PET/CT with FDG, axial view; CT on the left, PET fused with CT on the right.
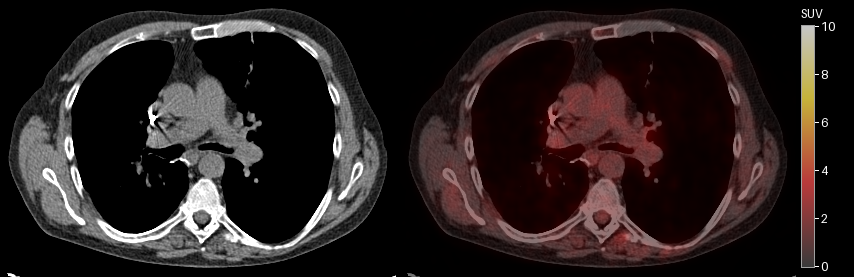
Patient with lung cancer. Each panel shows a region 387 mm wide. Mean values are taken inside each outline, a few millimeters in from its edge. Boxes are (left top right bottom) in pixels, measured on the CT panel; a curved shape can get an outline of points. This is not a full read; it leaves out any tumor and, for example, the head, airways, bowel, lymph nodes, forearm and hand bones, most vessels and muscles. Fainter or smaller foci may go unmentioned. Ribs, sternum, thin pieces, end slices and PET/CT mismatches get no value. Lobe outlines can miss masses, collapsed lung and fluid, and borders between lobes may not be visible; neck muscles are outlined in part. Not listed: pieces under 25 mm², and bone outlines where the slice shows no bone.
Chest.
Outlined structures:
Left lower lobe: (221 148 331 242); SUVmean 0.4
Right lower lobe: (156 161 188 225); SUVmean 0.7
Left upper lobe: (195 32 334 153); SUVmean 0.4
Right upper lobe: (72 41 172 231); SUVmean 0.4
Aorta: (164 83 194 114) and (198 152 225 177); SUVmean 1.5
Pulmonary artery: outline 206,75 217,78 222,84 226,119 262,151 259,160 244,162 232,148 221,142 211,127 189,139 173,137 178,123 195,107 196,83; SUVmean 1.5
Left deep back muscles: (207 235 243 256); SUVmean 1.5
Right deep back muscles: (161 231 195 250); SUVmean 1.1
Left scapula: (339 163 362 198)
Right scapula: outline 46,168 54,173 69,206 84,223 79,223 69,213 58,187 44,177 43,170
Sternum: (191 24 219 39)
Vertebrae (parts of two levels): (184 180 220 216) and (186 215 195 227) and (204 217 219 230) and (187 226 215 242) and (226 234 235 240); SUVmean 1.1
Right ribs: (109 34 143 53) and (66 84 77 110) and (66 137 72 159) and (72 168 82 196) and outline 182,206 184,218 154,239 135,242 115,239 99,224 102,221 124,234 142,234 173,218
Left ribs: (298 41 317 57) and (329 84 339 105) and (333 134 340 157) and outline 329,191 331,193 329,194 328,204 326,205 325,210 322,212 322,214 320,215 319,219 316,221 316,224 313,225 297,242 295,242 292,245 289,245 288,247 264,248 246,244 241,240 239,240 231,233 219,220 220,211 223,208 226,216 238,228 250,237 254,238 256,241 259,241 261,244 269,246 270,248 274,248 275,246 286,245 290,241 292,241 295,238 300,236 301,232 304,230 304,228 306,227 307,223 309,222 310,218 313,216 313,214 317,210 318,206 321,204 321,201 323,200 324,195